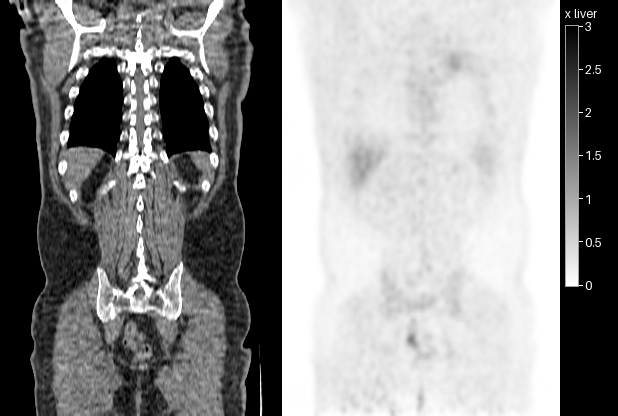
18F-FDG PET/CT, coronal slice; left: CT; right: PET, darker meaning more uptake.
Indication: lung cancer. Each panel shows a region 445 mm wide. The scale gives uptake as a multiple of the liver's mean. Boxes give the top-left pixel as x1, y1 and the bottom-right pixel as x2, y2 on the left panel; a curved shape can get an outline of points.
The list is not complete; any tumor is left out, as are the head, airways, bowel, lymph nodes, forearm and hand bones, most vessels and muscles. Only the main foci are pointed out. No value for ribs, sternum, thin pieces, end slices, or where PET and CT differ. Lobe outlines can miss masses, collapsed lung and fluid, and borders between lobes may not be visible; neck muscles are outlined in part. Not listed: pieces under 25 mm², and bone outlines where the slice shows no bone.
The plane lies in the back part of the trunk.
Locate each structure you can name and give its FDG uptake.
Liver, x1=65 y1=147 x2=102 y2=187, here 0.9 times the whole liver's mean. Left lower lobe x1=159 y1=63 x2=209 y2=155: mean uptake 0.3 times the liver's. Right lower lobe x1=68 y1=59 x2=121 y2=155: mean uptake 0.3 times the liver's. The spleen is at x1=191 y1=150 x2=210 y2=171. Left deep back muscles x1=144 y1=163 x2=182 y2=277 and x1=142 y1=16 x2=160 y2=49: mean uptake 0.3 times the liver's. Right deep back muscles x1=98 y1=166 x2=137 y2=284 and x1=117 y1=19 x2=135 y2=49: mean uptake 0.3 times the liver's. The left gluteus maximus is at x1=158 y1=291 x2=225 y2=415, mean uptake 0.3 times the liver's. Right gluteus maximus x1=53 y1=288 x2=117 y2=415: mean uptake 0.3 times the liver's. The left gluteus medius is at x1=182 y1=272 x2=199 y2=309, mean uptake 0.2 times the liver's. Right gluteus medius, x1=85 y1=272 x2=97 y2=299, mean uptake 0.2 times the liver's. Left ilium x1=164 y1=263 x2=182 y2=318: mean uptake 0.6 times the liver's. The right ilium is at x1=97 y1=269 x2=115 y2=318, mean uptake 0.6 times the liver's. The sacrum is at x1=111 y1=282 x2=166 y2=318, mean uptake 0.5 times the liver's. Left scapula, outline 215,0 221,0 221,8 218,9 217,15 202,38 204,62 207,66 206,71 200,58 199,41 195,37 176,37 175,31 198,31 199,28 202,28 208,15 208,9, mean uptake 0.3 times the liver's. Right scapula outline 55,0 71,0 72,15 76,24 81,25 82,28 96,28 100,22 104,22 105,25 102,33 98,33 97,30 88,30 87,33 81,34 79,52 75,65 72,65 71,68 71,56 76,34: mean uptake 0.4 times the liver's. The vertebrae (parts of 16 levels) are at x1=136 y1=16 x2=140 y2=21 and x1=137 y1=31 x2=140 y2=37 and x1=135 y1=41 x2=142 y2=52 and x1=121 y1=47 x2=156 y2=65 and x1=126 y1=63 x2=135 y2=74 and x1=142 y1=63 x2=151 y2=74 and x1=131 y1=81 x2=134 y2=93 and x1=144 y1=81 x2=148 y2=93 and x1=131 y1=100 x2=135 y2=112 and x1=143 y1=100 x2=149 y2=108 and x1=131 y1=116 x2=135 y2=124 and x1=145 y1=116 x2=149 y2=124 and x1=129 y1=128 x2=135 y2=149 and x1=144 y1=128 x2=151 y2=152 and x1=123 y1=150 x2=157 y2=171 and x1=127 y1=169 x2=130 y2=177 and x1=150 y1=169 x2=155 y2=177 and x1=133 y1=175 x2=144 y2=187 and x1=136 y1=194 x2=143 y2=209 and x1=136 y1=216 x2=141 y2=230 and x1=137 y1=238 x2=143 y2=252 and x1=138 y1=253 x2=144 y2=271 and x1=132 y1=272 x2=155 y2=281, mean uptake 0.5 times the liver's. Right ribs: x1=84 y1=47 x2=119 y2=58 and x1=118 y1=63 x2=124 y2=71 and x1=76 y1=69 x2=87 y2=77 and x1=123 y1=78 x2=129 y2=87 and x1=70 y1=88 x2=77 y2=96 and x1=125 y1=94 x2=130 y2=102 and x1=65 y1=106 x2=72 y2=118 and x1=124 y1=113 x2=129 y2=118 and x1=60 y1=131 x2=67 y2=143 and x1=121 y1=131 x2=127 y2=137 and x1=115 y1=153 x2=121 y2=159 and x1=59 y1=160 x2=65 y2=174 and x1=103 y1=181 x2=113 y2=193 and x1=70 y1=191 x2=75 y2=202. The left ribs are at x1=158 y1=47 x2=193 y2=62 and x1=155 y1=63 x2=163 y2=71 and x1=191 y1=69 x2=202 y2=80 and x1=150 y1=75 x2=157 y2=87 and x1=200 y1=88 x2=208 y2=96 and x1=149 y1=94 x2=155 y2=105 and x1=205 y1=103 x2=212 y2=118 and x1=150 y1=113 x2=158 y2=121 and x1=210 y1=128 x2=217 y2=140 and x1=153 y1=131 x2=160 y2=137 and x1=211 y1=153 x2=218 y2=168 and x1=161 y1=153 x2=166 y2=162 and x1=202 y1=181 x2=209 y2=190 and x1=174 y1=181 x2=184 y2=190.